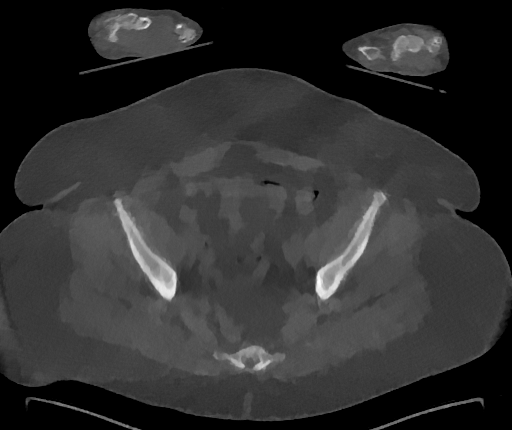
CT, axial slice, bone window.
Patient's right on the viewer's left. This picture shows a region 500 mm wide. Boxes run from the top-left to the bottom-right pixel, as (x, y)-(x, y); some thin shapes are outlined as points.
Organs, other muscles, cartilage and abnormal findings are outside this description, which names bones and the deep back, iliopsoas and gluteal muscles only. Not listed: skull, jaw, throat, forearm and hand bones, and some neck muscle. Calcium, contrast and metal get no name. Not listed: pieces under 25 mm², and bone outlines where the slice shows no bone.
The slice passes through the pelvis.
| Structure | Location |
|---|---|
| left ilium | outline (376, 191) (383, 191) (386, 201) (375, 214) (363, 253) (344, 274) (337, 290) (326, 301) (319, 302) (315, 290) (316, 274) (355, 236) |
| right ilium | outline (116, 197) (120, 197) (123, 209) (146, 246) (174, 271) (175, 290) (171, 301) (166, 301) (156, 292) (136, 262) (113, 204) |
| sacrum | (213, 346)-(284, 371) |
| left gluteus maximus | (289, 278)-(425, 373) |
| right gluteus maximus | outline (77, 275) (100, 297) (127, 311) (165, 321) (190, 334) (210, 355) (213, 370) (192, 373) (150, 354) (72, 327) (63, 316) (61, 300) |
| left gluteus medius | (349, 214)-(416, 302) |
| right gluteus medius | (72, 218)-(125, 296) |
| left gluteus minimus | (357, 206)-(394, 268) |
| right gluteus minimus | outline (104, 212) (111, 212) (116, 217) (126, 247) (142, 272) (143, 282) (131, 279) (118, 265) (103, 225) |
| left iliopsoas | (303, 192)-(368, 262) |
| right iliopsoas | (129, 204)-(188, 262) |